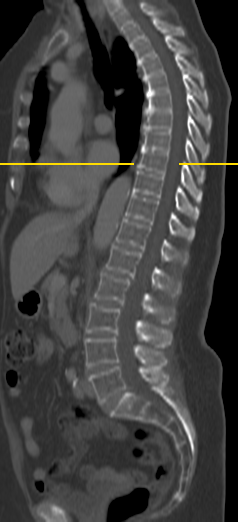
Sagittal CT along the spine; the yellow line, broken over the vertebra, marks the level of the next picture.
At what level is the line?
The line runs through the body of T9.
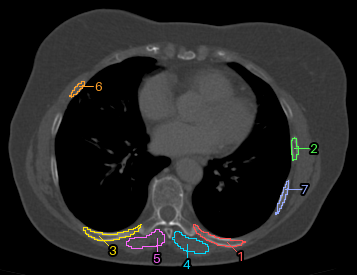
Axial CT, bone window.
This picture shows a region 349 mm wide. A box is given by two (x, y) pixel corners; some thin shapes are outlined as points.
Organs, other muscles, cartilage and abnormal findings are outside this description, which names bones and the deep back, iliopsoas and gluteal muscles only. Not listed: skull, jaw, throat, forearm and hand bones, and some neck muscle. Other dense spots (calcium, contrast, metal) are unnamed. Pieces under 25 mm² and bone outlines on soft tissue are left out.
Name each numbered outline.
1: left 9th rib
2: left 7th rib
3: right 9th rib
4: left deep back muscles
5: right deep back muscles
6: right 6th rib
7: left 8th rib
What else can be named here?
Part of T8: (165, 227)-(171, 237)
T9 vertebra: (140, 177)-(193, 236)
Left 5th rib: (246, 66)-(267, 80)
Left 6th rib: (280, 100)-(291, 117)
Right 5th rib: (112, 54)-(121, 62)
Right 7th rib: (52, 114)-(60, 134)
Right 8th rib: (51, 157)-(57, 186)
Sternum: (179, 51)-(195, 58)